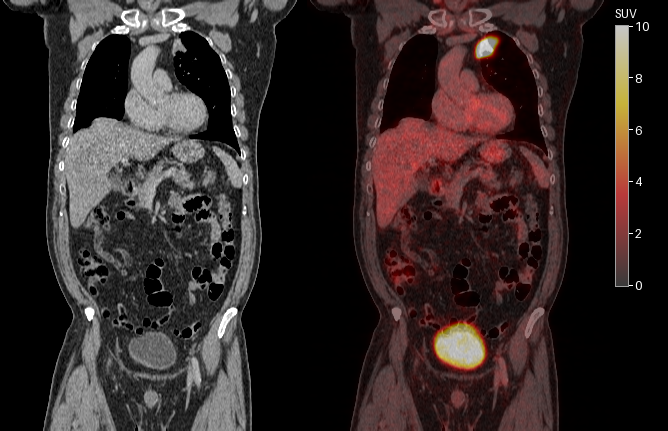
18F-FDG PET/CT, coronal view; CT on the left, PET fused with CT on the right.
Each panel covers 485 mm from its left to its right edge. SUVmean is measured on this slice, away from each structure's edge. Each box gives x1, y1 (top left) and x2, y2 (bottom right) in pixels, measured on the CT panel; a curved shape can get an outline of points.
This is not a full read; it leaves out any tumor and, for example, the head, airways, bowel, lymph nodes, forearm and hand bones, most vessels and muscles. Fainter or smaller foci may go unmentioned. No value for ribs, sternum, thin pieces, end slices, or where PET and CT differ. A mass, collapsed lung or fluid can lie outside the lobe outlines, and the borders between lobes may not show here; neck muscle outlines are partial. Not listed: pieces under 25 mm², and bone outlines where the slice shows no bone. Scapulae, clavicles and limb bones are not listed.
The plane lies in the middle of the trunk.
Gallbladder, x1=109 y1=174 x2=121 y2=190, SUVmean about 1.1. Liver, x1=65 y1=118 x2=179 y2=228, SUVmean about 2.3. Left lower lobe outline 218,127 231,127 239,153 225,141 191,138: SUVmean about 0.4. Right middle lobe, x1=74 y1=88 x2=126 y2=130, SUVmean about 0.4. Left upper lobe, x1=173 y1=32 x2=231 y2=130, SUVmean about 0.5. The right upper lobe is at x1=79 y1=36 x2=129 y2=96, SUVmean about 0.3. The pancreas is at outline 159,163 165,163 160,171 161,173 150,184 145,200 142,205 139,205 138,189 143,185 148,172 and x1=173 y1=167 x2=193 y2=188 and x1=202 y1=178 x2=213 y2=186, SUVmean about 1.6. Spleen, outline 213,148 222,150 224,154 231,157 236,163 241,176 241,183 237,188 230,183 223,161 216,155, SUVmean about 1.6. Stomach x1=171 y1=141 x2=203 y2=162: SUVmean about 2.4. Myocardium outline 177,90 194,92 205,103 206,121 201,128 194,132 174,132 165,126 162,121 159,109 168,112 173,123 180,127 196,126 202,117 201,105 192,96 180,96 175,100 169,100 167,96 169,92 176,92: SUVmean about 1.9. The right atrium is at x1=123 y1=88 x2=156 y2=130, SUVmean about 1.9. Left ventricle, x1=159 y1=97 x2=201 y2=126, SUVmean about 2.3. The right ventricle is at x1=155 y1=111 x2=163 y2=126. Aorta, x1=130 y1=47 x2=160 y2=102, SUVmean about 1.6. Left iliac or femoral artery x1=191 y1=356 x2=200 y2=381: SUVmean about 1.4. The left iliac or femoral vein is at x1=188 y1=367 x2=191 y2=381. Portal and splenic vein: outline 169,169 175,169 175,171 172,175 169,175 160,181 158,185 154,187 154,190 149,192 148,189 151,184 162,172 168,171 and x1=121 y1=157 x2=128 y2=166. Pulmonary artery, x1=153 y1=69 x2=170 y2=89, SUVmean about 1.6. Left gluteus minimus at x1=226 y1=322 x2=231 y2=331. Left iliopsoas x1=202 y1=315 x2=222 y2=372: SUVmean about 1.0. Right iliopsoas: x1=93 y1=337 x2=97 y2=346. The left hip bone is at x1=218 y1=307 x2=236 y2=336, SUVmean about 0.9. Right hip bone at x1=85 y1=307 x2=93 y2=319. Sternum at x1=141 y1=21 x2=145 y2=25. The right ribs are at x1=112 y1=26 x2=128 y2=33 and x1=92 y1=43 x2=97 y2=50 and x1=82 y1=60 x2=87 y2=68 and x1=77 y1=79 x2=81 y2=87 and x1=71 y1=101 x2=76 y2=110 and x1=68 y1=118 x2=73 y2=126 and x1=63 y1=137 x2=67 y2=147 and x1=59 y1=161 x2=62 y2=170 and x1=60 y1=186 x2=64 y2=192. The left ribs are at x1=175 y1=22 x2=189 y2=33 and x1=205 y1=37 x2=211 y2=46 and x1=219 y1=54 x2=224 y2=63 and x1=225 y1=69 x2=231 y2=78 and x1=230 y1=88 x2=234 y2=96 and x1=230 y1=105 x2=234 y2=115 and x1=233 y1=126 x2=239 y2=136 and x1=241 y1=150 x2=243 y2=158 and x1=243 y1=176 x2=247 y2=185 and x1=243 y1=206 x2=245 y2=213.
Focal uptake in the chest, left of the midline, next to the left upper lobe, at x1=167 y1=36 x2=192 y2=59: peak over SUV 10, where the scale ends.
There is also increased uptake at x1=127 y1=322 x2=178 y2=368 (peak over SUV 10, where the scale ends).